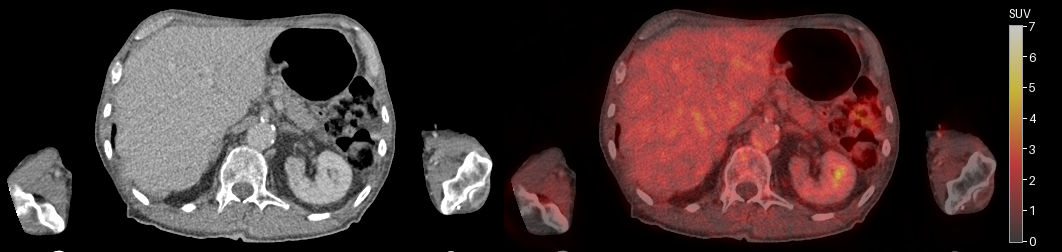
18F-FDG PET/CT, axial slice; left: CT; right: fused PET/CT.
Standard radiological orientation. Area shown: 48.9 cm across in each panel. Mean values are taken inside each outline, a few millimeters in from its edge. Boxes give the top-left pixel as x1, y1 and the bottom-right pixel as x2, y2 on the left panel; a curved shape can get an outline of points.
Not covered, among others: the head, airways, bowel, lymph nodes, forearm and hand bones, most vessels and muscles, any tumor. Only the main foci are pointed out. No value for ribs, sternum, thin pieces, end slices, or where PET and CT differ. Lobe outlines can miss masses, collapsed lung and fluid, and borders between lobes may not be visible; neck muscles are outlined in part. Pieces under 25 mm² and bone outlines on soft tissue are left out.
Abdominal level.
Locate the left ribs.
At x1=381 y1=106 x2=388 y2=121 and x1=378 y1=140 x2=385 y2=155 and x1=355 y1=186 x2=370 y2=205 and x1=309 y1=213 x2=328 y2=219.
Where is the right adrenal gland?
At x1=211 y1=139 x2=222 y2=161.
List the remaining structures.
Aorta: x1=246 y1=122 x2=276 y2=148; SUVmean 2.0, similar to the liver
Left adrenal gland: x1=283 y1=123 x2=302 y2=133
Left humerus: x1=441 y1=151 x2=490 y2=212; SUVmean 0.3
Liver: x1=115 y1=26 x2=283 y2=191; SUVmean 2.1
Right humerus: x1=12 y1=186 x2=63 y2=230; SUVmean 0.8
Left kidney: x1=284 y1=151 x2=351 y2=204; SUVmean 2.3, similar to the liver
Right ribs: x1=112 y1=71 x2=120 y2=82 and x1=104 y1=103 x2=110 y2=116 and x1=104 y1=140 x2=111 y2=156 and x1=132 y1=189 x2=146 y2=204 and x1=181 y1=205 x2=194 y2=210
Pancreas: x1=269 y1=79 x2=316 y2=130; SUVmean 1.7, below the liver
Vertebra: x1=215 y1=146 x2=288 y2=210; SUVmean 1.9
Portal and splenic vein: x1=203 y1=65 x2=213 y2=87 and x1=274 y1=97 x2=283 y2=110
Right deep back muscles: x1=171 y1=206 x2=237 y2=228; SUVmean 1.0
Stomach: x1=266 y1=28 x2=357 y2=101; SUVmean 0.4, well below the liver
Left deep back muscles: x1=248 y1=208 x2=308 y2=235; SUVmean 1.1
Inferior vena cava: x1=208 y1=122 x2=227 y2=139; SUVmean 2.1, similar to the liver
Increased uptake in or close to the left kidney lies at x1=332 y1=170 x2=337 y2=177; peak SUV 4.6 in this picture.